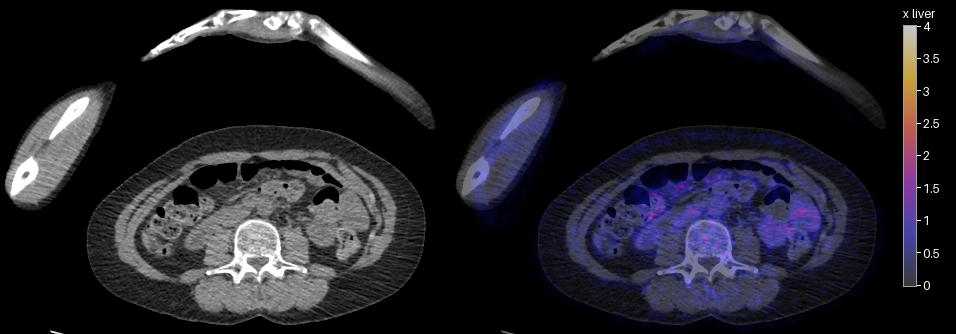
FDG PET/CT, axial view; CT on the left, PET fused with CT on the right.
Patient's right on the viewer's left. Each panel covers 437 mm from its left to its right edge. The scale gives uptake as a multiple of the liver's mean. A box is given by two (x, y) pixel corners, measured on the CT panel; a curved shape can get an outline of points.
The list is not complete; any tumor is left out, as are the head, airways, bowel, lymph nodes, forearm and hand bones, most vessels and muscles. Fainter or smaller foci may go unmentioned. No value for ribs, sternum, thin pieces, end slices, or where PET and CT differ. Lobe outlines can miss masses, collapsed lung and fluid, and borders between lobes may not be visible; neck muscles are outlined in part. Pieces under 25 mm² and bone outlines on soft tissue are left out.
Abdominal level.
[{"structure": "liver", "location": "(141, 227)-(152, 252)"}, {"structure": "aorta", "location": "(256, 201)-(274, 216)", "uptake": "about 0.8 x liver"}, {"structure": "left paraspinal muscles", "location": "(266, 273)-(323, 309)", "uptake": "about 0.3 x liver"}, {"structure": "right paraspinal muscles", "location": "(197, 276)-(256, 311)", "uptake": "about 0.2 x liver"}, {"structure": "left psoas muscle", "location": "(283, 227)-(308, 261)", "uptake": "about 0.3 x liver"}, {"structure": "right psoas muscle", "location": "(206, 228)-(230, 264)", "uptake": "about 0.3 x liver"}, {"structure": "vertebra", "location": "outline (248, 221) (273, 225) (279, 238) (280, 258) (303, 267) (305, 272) (286, 268) (282, 277) (268, 269) (260, 272) (271, 259) (267, 255) (252, 255) (245, 258) (245, 263) (254, 271) (244, 272) (237, 283) (227, 271) (208, 274) (234, 260) (235, 233)", "uptake": "about 0.7 x liver"}]